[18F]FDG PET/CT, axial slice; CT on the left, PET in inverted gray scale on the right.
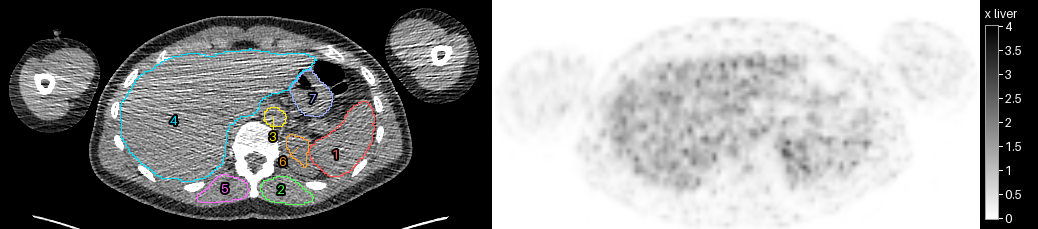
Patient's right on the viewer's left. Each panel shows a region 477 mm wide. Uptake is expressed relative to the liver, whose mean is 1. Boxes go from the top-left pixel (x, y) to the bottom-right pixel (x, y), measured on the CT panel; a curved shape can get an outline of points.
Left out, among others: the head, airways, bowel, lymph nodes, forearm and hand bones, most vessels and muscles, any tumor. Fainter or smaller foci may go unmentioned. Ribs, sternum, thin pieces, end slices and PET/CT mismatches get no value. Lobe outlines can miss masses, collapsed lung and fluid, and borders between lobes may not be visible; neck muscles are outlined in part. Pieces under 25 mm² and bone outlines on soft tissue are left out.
The slice passes through the abdomen.
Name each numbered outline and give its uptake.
1: spleen, mean uptake 0.7 times the liver's
2: left deep back muscles, mean uptake 0.2 times the liver's
3: aorta, mean uptake 0.7 times the liver's
4: liver, here 1.0 times the whole liver's mean
5: right deep back muscles, mean uptake 0.2 times the liver's
6: left kidney, mean uptake 1.7 times the liver's
7: stomach, mean uptake 0.6 times the liver's
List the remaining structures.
Left humerus: (430, 45) to (451, 65); mean uptake 0.3 times the liver's
Right humerus: (34, 73) to (55, 94); mean uptake 0.3 times the liver's
Vertebrae (parts of two levels): (233, 122) to (278, 168) and outline (237, 166) (248, 169) (253, 176) (260, 169) (272, 169) (270, 175) (263, 176) (256, 182) (258, 195) (251, 196) (251, 185) (244, 176) (237, 173); mean uptake 0.9 times the liver's
Right ribs: (157, 51) to (168, 61) and (125, 71) to (136, 87) and (111, 103) to (118, 118) and (114, 135) to (122, 150) and (139, 166) to (155, 181) and (185, 183) to (204, 190)
Left ribs: (325, 46) to (342, 59) and (362, 68) to (373, 84) and (374, 97) to (381, 111) and (377, 128) to (382, 141) and (353, 160) to (365, 176) and (306, 182) to (324, 188)
Increased uptake in or close to the left kidney lies at (290, 149) to (298, 156); peak uptake 2.7 times the liver's mean.